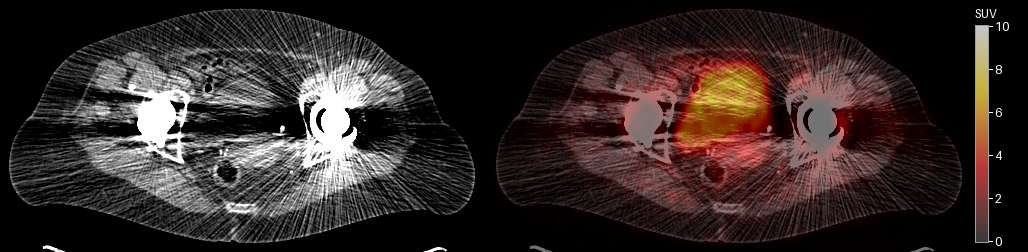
18F-FDG PET/CT, axial view; CT on the left, PET fused with CT on the right.
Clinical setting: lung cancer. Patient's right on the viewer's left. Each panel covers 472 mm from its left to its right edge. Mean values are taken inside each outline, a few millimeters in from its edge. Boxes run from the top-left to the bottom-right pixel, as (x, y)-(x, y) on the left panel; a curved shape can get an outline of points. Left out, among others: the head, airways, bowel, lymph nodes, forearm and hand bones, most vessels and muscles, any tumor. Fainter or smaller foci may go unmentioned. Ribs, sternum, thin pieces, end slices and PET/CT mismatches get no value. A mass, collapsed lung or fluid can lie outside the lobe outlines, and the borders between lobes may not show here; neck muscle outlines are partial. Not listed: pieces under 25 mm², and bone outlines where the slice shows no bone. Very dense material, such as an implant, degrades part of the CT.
The slice passes through the pelvis.
| Structure | Location | Uptake |
|---|---|---|
| urinary bladder | (225, 76)-(266, 97) | peak SUV 7.3 in this picture |
| left iliac or femoral artery | (314, 72)-(324, 80) | - |
| right iliac or femoral artery | (170, 71)-(178, 77) | - |
| left iliac or femoral vein | (302, 78)-(315, 90) | - |
| right iliac or femoral vein | (178, 75)-(190, 88) | - |
| left gluteus maximus | outline (375, 157) (394, 158) (395, 164) (383, 173) (322, 194) (293, 210) (284, 213) (268, 210) (273, 198) (307, 178) (343, 171) | SUVmean about 1.1 |
| right gluteus maximus | (91, 145)-(212, 211) | SUVmean about 1.0 |
| right iliopsoas | (134, 60)-(170, 88) | SUVmean about 1.1 |
| left hip bone | (299, 85)-(355, 167) | SUVmean about 0.8 |
| right hip bone | (137, 88)-(189, 162) | SUVmean about 0.9 |
| coccyx or lowest sacrum | (227, 203)-(255, 211) | - |
| left femur | (320, 104)-(350, 140) | SUVmean about 0.1 |
Increased uptake in or close to the urinary bladder lies at (206, 68)-(274, 120); peak SUV 7.3 in this picture.